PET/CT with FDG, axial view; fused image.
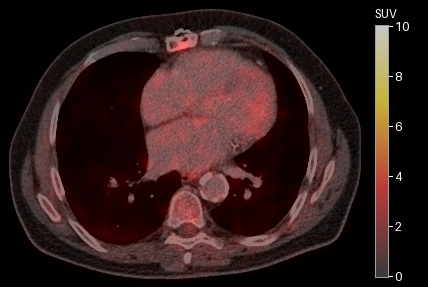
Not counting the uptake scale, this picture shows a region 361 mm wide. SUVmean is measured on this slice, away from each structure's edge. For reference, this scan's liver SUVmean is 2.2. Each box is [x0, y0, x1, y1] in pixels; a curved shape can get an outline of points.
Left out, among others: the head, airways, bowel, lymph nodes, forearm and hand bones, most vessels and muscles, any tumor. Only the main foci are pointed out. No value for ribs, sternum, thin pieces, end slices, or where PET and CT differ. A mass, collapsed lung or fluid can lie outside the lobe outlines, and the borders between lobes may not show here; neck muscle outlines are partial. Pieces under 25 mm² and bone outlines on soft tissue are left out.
Thoracic level.
The left lower lobe is at [212, 136, 308, 230] and [243, 179, 250, 185], SUVmean about 0.6, well below the liver. Right lower lobe, [56, 128, 180, 236], SUVmean about 0.7, well below the liver. The right middle lobe is at [56, 53, 157, 146], SUVmean about 0.5, well below the liver. The left upper lobe is at outline 266,53 291,73 302,91 308,135 275,141 258,154 250,155 246,151 272,129 278,117 278,85, SUVmean about 0.5, well below the liver. The myocardium is at outline 250,67 271,76 277,104 269,123 255,137 238,141 236,136 251,127 266,107 267,91 263,82 252,77 239,84 228,97 201,98 222,79, SUVmean about 1.8, below the liver. Left atrium [149, 118, 234, 169]: SUVmean about 1.5, below the liver. Right atrium [141, 70, 192, 124]: SUVmean about 1.6, below the liver. Left ventricle [199, 78, 266, 137]: SUVmean about 1.9, similar to the liver. Right ventricle [172, 48, 252, 100]: SUVmean about 1.3, below the liver. Aorta, [201, 173, 228, 201], SUVmean about 1.3, below the liver. The left deep back muscles are at [193, 245, 234, 263], SUVmean about 1.1. Right deep back muscles [141, 245, 183, 266]: SUVmean about 0.8. Left scapula: [312, 162, 333, 200]. Right scapula at [39, 195, 59, 220]. Sternum: [166, 31, 197, 50]. The vertebrae (parts of two levels) are at [169, 192, 203, 227] and [164, 233, 221, 247] and [186, 252, 191, 261], SUVmean about 2.2. Right ribs at [84, 56, 92, 63] and [50, 104, 58, 143] and [52, 168, 64, 200] and [70, 221, 106, 251]. The left ribs are at [290, 65, 312, 114] and [307, 150, 315, 181] and [289, 193, 305, 223] and [241, 236, 274, 245].